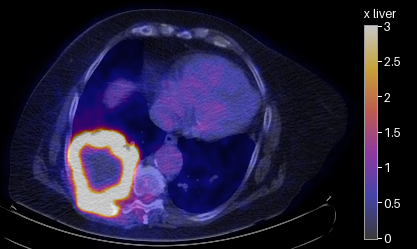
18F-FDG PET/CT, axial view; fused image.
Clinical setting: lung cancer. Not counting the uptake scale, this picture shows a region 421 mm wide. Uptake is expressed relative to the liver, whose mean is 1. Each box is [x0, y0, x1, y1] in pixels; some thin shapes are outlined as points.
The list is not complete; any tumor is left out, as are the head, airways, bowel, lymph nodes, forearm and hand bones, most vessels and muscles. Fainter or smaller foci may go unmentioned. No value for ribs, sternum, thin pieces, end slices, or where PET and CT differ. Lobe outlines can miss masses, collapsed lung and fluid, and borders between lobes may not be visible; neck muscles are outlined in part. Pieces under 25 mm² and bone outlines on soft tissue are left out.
Lower chest and upper abdomen.
Outlined structures:
- Liver: [106, 80, 132, 104]
- Left lower lobe: [169, 137, 253, 212]; mean uptake 0.4 times the liver's
- Right lower lobe: [73, 82, 165, 158]; mean uptake 0.5 times the liver's
- Right middle lobe: [88, 41, 141, 83]; mean uptake 0.2 times the liver's
- Myocardium: outline 226,83 248,85 257,94 259,107 251,120 238,132 207,139 198,133 198,127 210,130 228,127 240,120 253,105 253,98 248,93 236,90 206,103 193,116 191,114 191,105 195,99; mean uptake 0.6 times the liver's
- Right atrium: [157, 80, 188, 124]; mean uptake 0.8 times the liver's
- Left ventricle: [194, 91, 252, 129]; mean uptake 0.7 times the liver's
- Right ventricle: [175, 56, 247, 102]; mean uptake 0.7 times the liver's
- Aorta: [154, 145, 182, 175]; mean uptake 0.8 times the liver's
- Inferior vena cava: outline 153,104 156,104 156,114 162,125 168,126 173,120 174,124 170,130 162,129 154,124 149,117 149,109
- Left deep back muscles: [150, 212, 182, 225]; mean uptake 0.4 times the liver's
- Right deep back muscles: [112, 210, 141, 224]
- Sternum: [179, 32, 191, 37]
- Vertebrae (parts of two levels): [133, 170, 161, 195] and [122, 200, 163, 213] and [143, 215, 146, 223]
- Right ribs: [84, 51, 105, 81] and [69, 94, 77, 119] and [65, 142, 69, 175] and [104, 208, 117, 215]
- Left ribs: [248, 62, 264, 93] and [263, 108, 270, 129] and [246, 146, 258, 178] and [188, 211, 218, 220]
An area of increased uptake lies in the chest, right of the midline, next to the right lower lobe and the spine, covering [67, 127, 140, 217]; peak above 3 times the liver's mean, the top of the scale.